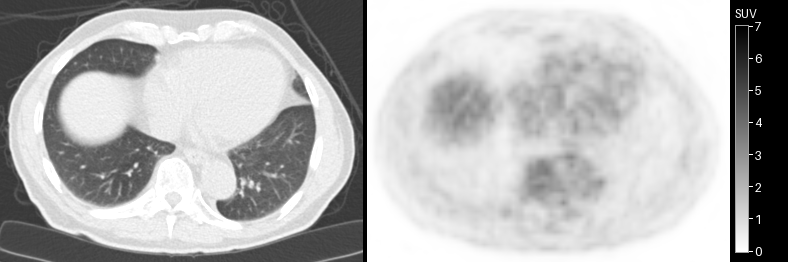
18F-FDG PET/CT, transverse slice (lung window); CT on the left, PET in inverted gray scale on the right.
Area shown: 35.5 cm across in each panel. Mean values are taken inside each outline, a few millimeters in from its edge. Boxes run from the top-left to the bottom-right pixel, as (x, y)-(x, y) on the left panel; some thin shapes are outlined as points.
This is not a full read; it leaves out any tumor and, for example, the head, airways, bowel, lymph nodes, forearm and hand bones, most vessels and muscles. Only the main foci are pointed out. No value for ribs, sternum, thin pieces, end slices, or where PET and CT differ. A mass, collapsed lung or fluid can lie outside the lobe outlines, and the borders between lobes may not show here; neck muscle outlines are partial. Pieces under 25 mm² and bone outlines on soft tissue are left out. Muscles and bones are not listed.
Lower chest and upper abdomen.
On this slice:
Liver: (65, 76)-(124, 135); mean SUV 2.9
Lower lobe of the left lung: (216, 103)-(315, 221); mean SUV 0.7
Lower lobe of the right lung: (43, 89)-(175, 207); mean SUV 0.7
Middle lobe of the right lung: (51, 39)-(158, 90); mean SUV 0.5
Upper lobe of the left lung: (291, 73)-(310, 102)
Heart muscle: outline (254, 53) (272, 54) (281, 63) (284, 73) (281, 98) (272, 118) (261, 130) (242, 141) (222, 141) (217, 136) (244, 128) (268, 104) (276, 85) (273, 63) (268, 59) (256, 59) (243, 65) (202, 105) (199, 115) (194, 102) (200, 91) (223, 69); mean SUV 1.3
Left atrium: (196, 120)-(215, 138)
Right atrium: (145, 77)-(191, 135); mean SUV 2.0
Left ventricle: (199, 60)-(275, 135); mean SUV 1.9
Right ventricle: (165, 46)-(255, 102); mean SUV 1.9
Aorta: (202, 160)-(235, 199); mean SUV 2.2
IVC: (149, 119)-(179, 139)